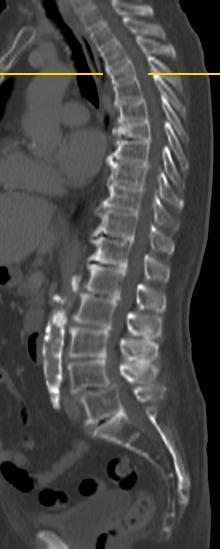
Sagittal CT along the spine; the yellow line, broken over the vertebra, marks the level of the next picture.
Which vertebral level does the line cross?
The line crosses the T4 vertebral body.
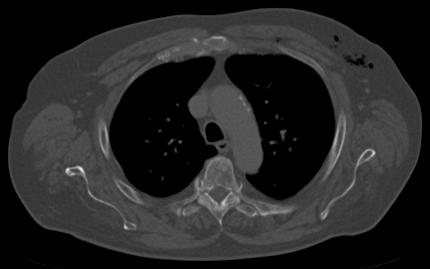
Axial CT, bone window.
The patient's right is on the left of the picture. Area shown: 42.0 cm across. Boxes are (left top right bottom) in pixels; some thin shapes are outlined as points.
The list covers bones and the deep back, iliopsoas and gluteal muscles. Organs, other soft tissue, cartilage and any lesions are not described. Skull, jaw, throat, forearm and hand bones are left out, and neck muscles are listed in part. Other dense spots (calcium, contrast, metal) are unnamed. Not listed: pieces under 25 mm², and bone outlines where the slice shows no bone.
T4 vertebra at (201 156 236 189) and outline 198,198 204,199 212,205 233,202 235,199 239,199 239,201 224,213 220,223 208,207 198,201. The part of T5 is at (237 204 256 215) and (183 205 197 214) and (221 192 237 203) and (200 193 217 204). The left 3rd rib is at (282 49 324 75). Left 4th rib: outline 343,115 345,129 341,151 327,177 322,180 328,167 338,121. Left 5th rib at outline 238,194 242,194 248,199 280,207 291,207 291,209 287,212 261,214. Right 2nd rib at (128 62 151 84). The right 3rd rib is at (100 122 108 158). Right 4th rib at (115 179 144 203). Right 5th rib at (182 187 202 203) and (173 206 180 214). Sternum at (196 36 229 54). Left scapula: outline 369,148 374,150 374,155 356,168 352,186 330,205 326,215 321,218 320,215 329,202 350,185 359,156. Right scapula: outline 74,166 80,166 84,170 90,192 96,198 113,205 128,222 135,225 133,228 123,227 124,220 115,208 96,200 89,194 86,181 81,175 66,173 66,168. The left deep back muscles are at (225 212 268 232). The right deep back muscles are at (177 210 214 235).